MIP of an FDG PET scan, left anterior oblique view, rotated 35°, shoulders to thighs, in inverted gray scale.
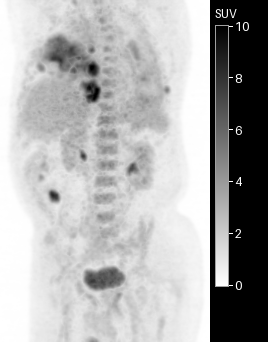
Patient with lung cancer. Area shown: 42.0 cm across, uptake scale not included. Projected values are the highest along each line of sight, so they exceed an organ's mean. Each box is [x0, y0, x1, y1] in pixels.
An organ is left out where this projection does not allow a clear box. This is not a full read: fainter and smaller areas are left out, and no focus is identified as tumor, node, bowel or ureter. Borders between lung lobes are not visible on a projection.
[{"structure": "liver", "location": "[18, 77, 106, 144]", "uptake": "projected value about SUV 2.8"}, {"structure": "spleen", "location": "[116, 94, 168, 134]", "uptake": "projected value about SUV 2.9"}, {"structure": "right kidney", "location": "[57, 121, 90, 171]", "uptake": "peak SUV 7.7 in this picture"}, {"structure": "left kidney", "location": "[124, 136, 156, 192]", "uptake": "peak SUV 7.0 in this picture"}, {"structure": "urinary bladder", "location": "[79, 266, 126, 297]", "uptake": "peak SUV 7.8 in this picture"}]
An area of increased uptake lies in the chest, covering [40, 34, 102, 106]; peak over SUV 10, where the scale ends. There is a focus of increased uptake over the spine (peak SUV 5.1 in this picture), at [102, 91, 113, 99]. There is a focus of increased uptake over the spine (peak SUV 5.0 in this picture), at [97, 115, 111, 125]. A focus of increased uptake lies over the spine, at [100, 161, 114, 168]; peak SUV 5.0 in this picture. A focus of increased uptake lies over a left rib, at [163, 86, 169, 93]; peak SUV 4.9 in this picture. There is a focus of increased uptake over the spine (peak SUV 4.8 in this picture), at [106, 128, 117, 138].
Further areas of uptake project over the abdomen or pelvis at [47, 190, 60, 203]; peak SUV 8.5 in this picture.